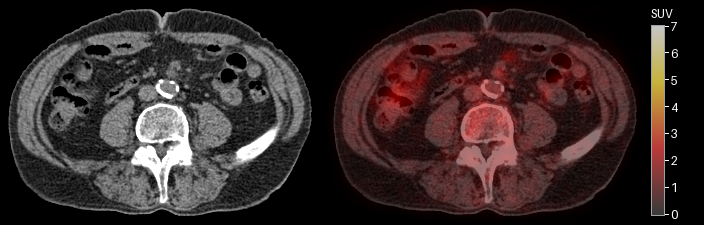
FDG PET/CT, transverse slice; CT on the left, PET fused with CT on the right.
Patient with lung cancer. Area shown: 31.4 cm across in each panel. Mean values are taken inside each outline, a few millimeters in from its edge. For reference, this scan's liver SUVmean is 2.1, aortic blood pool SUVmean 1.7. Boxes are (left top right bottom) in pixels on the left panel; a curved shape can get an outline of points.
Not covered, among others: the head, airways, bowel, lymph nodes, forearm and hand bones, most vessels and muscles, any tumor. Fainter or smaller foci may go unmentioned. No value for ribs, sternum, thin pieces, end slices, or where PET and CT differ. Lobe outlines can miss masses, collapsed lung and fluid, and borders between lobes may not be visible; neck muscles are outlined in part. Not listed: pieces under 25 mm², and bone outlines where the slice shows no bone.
Lower abdomen, at the iliac crests.
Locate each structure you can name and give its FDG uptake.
Structures:
Aorta: (161 81 178 96)
IVC: (139 84 156 100); mean SUV 1.4, below the liver
Left paraspinal muscles: (171 164 224 207); mean SUV 0.8
Right paraspinal muscles: (97 164 155 205); mean SUV 0.7
Left psoas muscle: (197 103 229 145); mean SUV 0.9
Right psoas muscle: (102 101 130 145); mean SUV 1.0
Left iliac bone: outline 278,123 277,134 261,153 244,162 236,162 236,152 241,147 257,140; mean SUV 0.8
Vertebrae (parts of two levels): (136 104 190 202) and (131 147 143 163) and (179 151 189 162); mean SUV 1.6